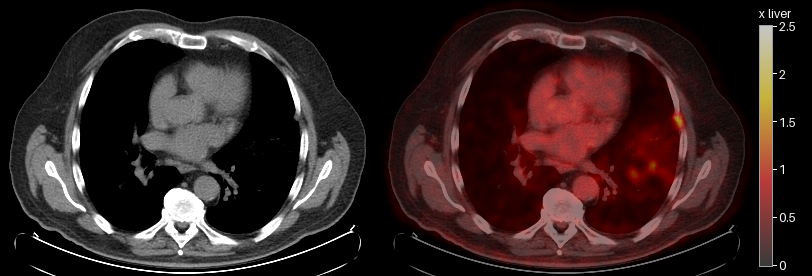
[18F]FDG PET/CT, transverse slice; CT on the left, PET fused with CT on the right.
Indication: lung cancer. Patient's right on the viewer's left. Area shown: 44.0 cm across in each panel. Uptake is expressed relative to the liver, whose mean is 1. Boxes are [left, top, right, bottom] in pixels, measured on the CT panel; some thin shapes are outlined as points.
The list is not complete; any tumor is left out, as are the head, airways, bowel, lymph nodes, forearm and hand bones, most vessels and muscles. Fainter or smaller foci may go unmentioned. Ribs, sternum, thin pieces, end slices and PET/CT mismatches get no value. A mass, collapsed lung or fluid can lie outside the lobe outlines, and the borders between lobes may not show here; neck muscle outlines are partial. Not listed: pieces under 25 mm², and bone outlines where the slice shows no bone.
Thoracic level.
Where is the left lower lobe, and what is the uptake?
At [207, 155, 291, 233]; mean uptake 0.3 times the liver's.
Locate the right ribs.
At [114, 39, 127, 49] and [79, 76, 91, 107] and [72, 128, 79, 151] and [73, 167, 84, 192] and outline 163,212 166,215 166,222 150,238 138,239 133,237 156,224 162,218 and [95, 215, 112, 233].
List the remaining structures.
Sternum: [178, 33, 206, 48]
Right deep back muscles: [144, 236, 176, 252]; mean uptake 0.3 times the liver's
Myocardium: [207, 74, 246, 120]; mean uptake 0.6 times the liver's
Left upper lobe: outline 251,53 271,62 283,79 293,104 290,118 298,143 290,141 288,130 279,135 274,126 268,126 266,130 260,127 245,140 246,145 242,141 240,143 243,146 240,161 232,161 215,154 235,138 239,140 246,132 244,130 239,134 254,105 255,65 and [243, 160, 256, 166]; mean uptake 0.2 times the liver's
Right upper lobe: [95, 39, 161, 80]
Left scapula: outline 328,161 331,163 328,174 317,183 305,200 294,207 314,186 323,166
Right scapula: outline 48,161 54,165 70,198 83,207 84,210 75,206 67,198 61,183 47,172 45,165
Aorta: [165, 99, 200, 124] and [194, 175, 219, 201]; mean uptake 0.8 times the liver's
Left deep back muscles: [186, 239, 221, 254]; mean uptake 0.3 times the liver's
Left ribs: [261, 52, 270, 59] and [287, 76, 299, 112] and [300, 134, 307, 159] and [289, 178, 302, 199] and outline 201,216 213,231 239,242 237,244 214,243 197,224 197,220 and outline 278,217 281,218 278,225 265,237 255,241 254,239 260,235 262,228
Right middle lobe: [81, 44, 181, 168]; mean uptake 0.2 times the liver's
Right lower lobe: [82, 166, 179, 228]; mean uptake 0.3 times the liver's
Vertebrae (parts of two levels): [169, 191, 201, 221] and [167, 198, 171, 213] and [166, 220, 176, 232] and [186, 224, 197, 233] and [170, 233, 193, 247]
Right ventricle: [169, 62, 223, 102]; mean uptake 0.7 times the liver's
Right atrium: [148, 81, 172, 120]; mean uptake 0.7 times the liver's
Left atrium: [171, 126, 220, 157]; mean uptake 0.7 times the liver's